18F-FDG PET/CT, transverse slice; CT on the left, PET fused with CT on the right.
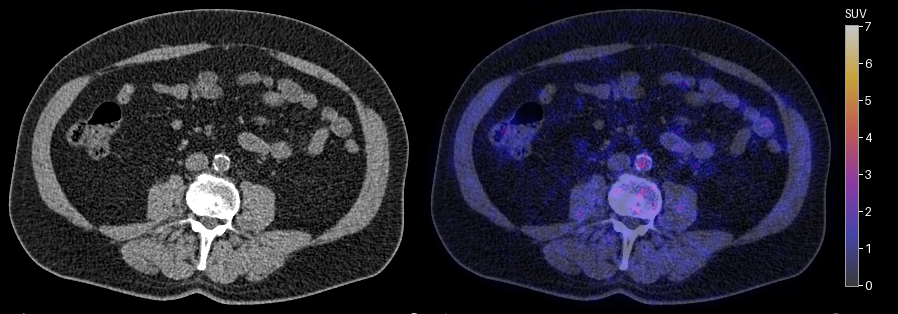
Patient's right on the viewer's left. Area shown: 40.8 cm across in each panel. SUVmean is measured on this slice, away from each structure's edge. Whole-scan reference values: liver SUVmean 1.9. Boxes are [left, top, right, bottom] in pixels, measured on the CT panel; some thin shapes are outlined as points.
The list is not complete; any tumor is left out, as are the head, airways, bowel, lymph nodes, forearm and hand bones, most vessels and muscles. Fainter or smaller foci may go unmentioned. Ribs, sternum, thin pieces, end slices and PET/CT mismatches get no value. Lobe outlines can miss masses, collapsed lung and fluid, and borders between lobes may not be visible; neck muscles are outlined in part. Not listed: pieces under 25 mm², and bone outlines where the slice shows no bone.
Abdomen.
Outlined structures:
- Aorta: [212, 153, 229, 171]; mean SUV 2.3, above the liver
- IVC: [185, 152, 207, 169]; mean SUV 0.9, below the liver
- Left paraspinal muscles: [212, 240, 278, 282]; mean SUV 0.9
- Right paraspinal muscles: [125, 233, 197, 275]; mean SUV 0.7
- Left psoas muscle: [239, 183, 272, 229]; mean SUV 0.9
- Right psoas muscle: [148, 176, 183, 220]; mean SUV 1.2
- Vertebra: [187, 175, 238, 218] and outline 192,221 200,223 207,230 228,223 231,226 227,226 221,234 212,238 204,258 203,269 198,268 202,252 201,233 193,229; mean SUV 1.6